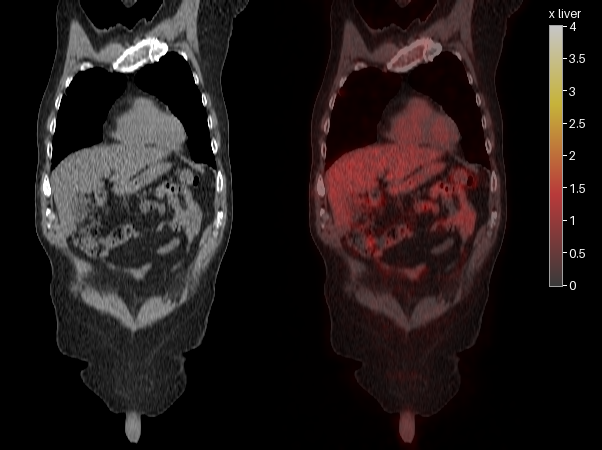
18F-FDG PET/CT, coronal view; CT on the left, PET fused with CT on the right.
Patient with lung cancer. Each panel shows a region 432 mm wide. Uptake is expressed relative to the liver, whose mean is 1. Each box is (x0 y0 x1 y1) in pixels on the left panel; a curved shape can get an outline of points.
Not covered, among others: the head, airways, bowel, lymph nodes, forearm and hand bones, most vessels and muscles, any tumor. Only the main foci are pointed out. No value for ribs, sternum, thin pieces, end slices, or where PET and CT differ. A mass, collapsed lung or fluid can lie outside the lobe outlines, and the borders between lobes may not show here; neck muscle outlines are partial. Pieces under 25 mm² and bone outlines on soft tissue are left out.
The plane lies in the front part of the trunk.
Outlined structures:
Gallbladder: (70 194 88 221); mean uptake 0.7 times the liver's
Liver: outline 112,144 126,144 127,147 155,147 156,150 164,150 166,155 164,158 160,158 159,161 151,161 150,165 144,165 129,180 123,180 122,183 110,180 114,174 113,171 105,171 101,178 103,183 99,190 92,190 91,193 76,193 69,203 71,215 75,222 75,230 69,233 68,236 63,236 60,230 59,212 53,199 52,184 50,183 54,169 59,165 59,162 66,159 71,153 78,153 79,150 90,150 91,147 111,147; here 0.9 times the whole liver's mean
Right middle lobe: (52 100 109 165); mean uptake 0.2 times the liver's
Left upper lobe: outline 166,53 178,53 188,62 189,71 199,91 202,108 205,109 209,143 215,165 209,165 208,161 196,161 193,158 190,152 187,125 184,124 183,119 176,115 176,112 170,108 164,99 160,99 151,90 143,90 143,87 135,80 138,72 141,72 146,66 152,66 153,62 158,62 161,56 165,56; mean uptake 0.1 times the liver's
Right upper lobe: (63 69 125 102); mean uptake 0.1 times the liver's
Stomach: (113 162 171 196); mean uptake 0.8 times the liver's
Myocardium: (148 112 186 149); mean uptake 0.4 times the liver's
Left ventricle: (157 119 181 143); mean uptake 0.7 times the liver's
Right ventricle: (113 97 160 146); mean uptake 0.6 times the liver's
Portal and splenic vein: (105 172 109 177)
Sternum: (114 37 152 71)
Right ribs: (81 62 89 71) and (66 78 71 86) and (56 97 60 108) and (50 119 55 133) and (48 144 51 155) and (44 178 49 196)
Left ribs: (179 53 186 58) and (193 75 197 83) and (201 94 205 105) and (208 119 211 127) and (211 141 216 152) and (217 172 221 190)